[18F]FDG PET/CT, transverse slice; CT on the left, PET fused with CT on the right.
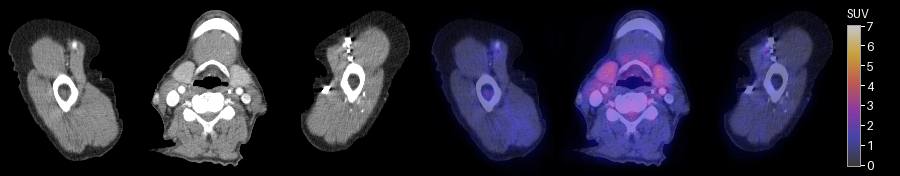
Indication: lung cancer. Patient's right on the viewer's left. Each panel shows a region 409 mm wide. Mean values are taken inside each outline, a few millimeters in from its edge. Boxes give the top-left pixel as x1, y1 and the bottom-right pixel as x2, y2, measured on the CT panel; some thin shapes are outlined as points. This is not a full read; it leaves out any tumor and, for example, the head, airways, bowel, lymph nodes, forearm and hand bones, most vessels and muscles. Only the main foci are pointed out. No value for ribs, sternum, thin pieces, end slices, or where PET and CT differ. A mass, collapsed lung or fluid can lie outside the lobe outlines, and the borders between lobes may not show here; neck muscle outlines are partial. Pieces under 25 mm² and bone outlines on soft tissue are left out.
Level of the middle cervical spine.
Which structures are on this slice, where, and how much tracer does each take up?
| Structure | Location | Uptake |
|---|---|---|
| left humerus | x1=341 y1=58 x2=364 y2=102 | SUVmean 0.9 |
| right humerus | x1=53 y1=74 x2=76 y2=111 | SUVmean 1.3 |
| cervical vertebrae (parts of two levels) | x1=193 y1=92 x2=222 y2=111 and x1=216 y1=98 x2=222 y2=110 and x1=193 y1=100 x2=201 y2=111 and outline 226,106 230,106 233,113 220,116 213,123 212,131 205,133 205,128 196,117 188,120 183,114 185,109 190,109 208,123 215,120 | - |